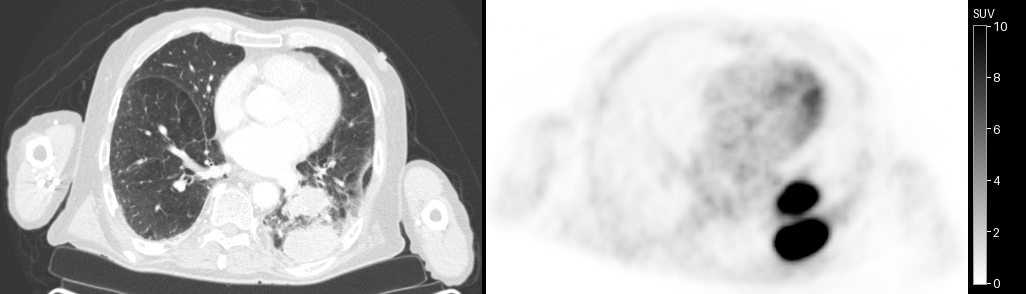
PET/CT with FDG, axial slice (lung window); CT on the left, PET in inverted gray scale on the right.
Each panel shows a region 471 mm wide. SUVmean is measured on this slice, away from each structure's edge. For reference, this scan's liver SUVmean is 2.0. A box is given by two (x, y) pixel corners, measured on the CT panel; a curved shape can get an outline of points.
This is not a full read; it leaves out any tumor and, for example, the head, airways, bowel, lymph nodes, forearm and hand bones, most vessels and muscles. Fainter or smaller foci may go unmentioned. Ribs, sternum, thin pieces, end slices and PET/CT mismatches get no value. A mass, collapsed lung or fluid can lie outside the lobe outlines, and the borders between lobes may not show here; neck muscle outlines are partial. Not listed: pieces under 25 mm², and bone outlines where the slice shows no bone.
The slice passes through the chest.
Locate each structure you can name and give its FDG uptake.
On this slice:
Lower lobe of the left lung: outline (329, 168) (333, 168) (330, 174) (336, 184) (344, 188) (344, 181) (341, 180) (345, 178) (351, 181) (351, 186) (355, 187) (353, 189) (358, 194) (354, 198) (350, 197) (345, 189) (335, 187) (338, 193) (346, 196) (342, 204) (344, 217) (330, 211) (333, 208) (338, 212) (339, 207) (334, 204) (339, 203) (334, 188) (322, 176) (327, 174) (331, 169) and (272, 199)-(287, 222) and (273, 233)-(282, 248)
Lower lobe of the right lung: (109, 76)-(223, 240); mean SUV 0.6, well below the liver
Middle lobe of the right lung: outline (195, 32) (243, 49) (242, 60) (214, 87) (211, 96) (214, 132) (204, 125) (191, 96) (170, 78) (144, 75) (127, 83) (132, 73) (152, 53) (171, 39); mean SUV 0.4, well below the liver
Upper lobe of the left lung: (297, 47)-(374, 186) and (362, 164)-(372, 189); mean SUV 0.6, well below the liver
Heart muscle: outline (311, 69) (333, 73) (342, 90) (339, 117) (330, 132) (314, 146) (306, 145) (306, 140) (328, 111) (326, 86) (315, 80) (294, 105) (281, 97) (284, 89); mean SUV 4.2, well above the liver
Left atrium: (228, 121)-(305, 172); mean SUV 2.3, above the liver
Right atrium: (212, 69)-(247, 129); mean SUV 1.7, similar to the liver
Left ventricle: (275, 81)-(328, 139); mean SUV 3.5, above the liver
Right ventricle: (244, 53)-(310, 91); mean SUV 2.0, similar to the liver
Aorta: (246, 89)-(277, 120) and (252, 181)-(277, 206); mean SUV 2.1, similar to the liver
Left paraspinal muscles: (229, 249)-(271, 271); mean SUV 0.6
Right paraspinal muscles: (178, 244)-(219, 265); mean SUV 1.0
Left humerus: (422, 200)-(447, 229); mean SUV 0.5
Right humerus: (26, 137)-(52, 168); mean SUV 0.4
Right scapula: (127, 251)-(134, 260)
Sternum: (234, 31)-(283, 46)
Vertebrae (parts of two levels): (211, 186)-(254, 228) and (206, 232)-(248, 248) and (218, 255)-(225, 268); mean SUV 2.3
Right ribs: (135, 36)-(167, 66) and (108, 91)-(120, 121) and (100, 142)-(108, 168) and (104, 185)-(117, 214) and (134, 239)-(164, 253)
Left ribs: (367, 80)-(379, 115) and (374, 142)-(381, 173) and (343, 220)-(361, 247) and (252, 225)-(257, 237) and (288, 258)-(332, 276)
An area of increased uptake lies in the chest, left of the midline, next to the lower lobe of the left lung and a left rib, covering (285, 175)-(352, 265); peak above the display maximum of SUV 10.